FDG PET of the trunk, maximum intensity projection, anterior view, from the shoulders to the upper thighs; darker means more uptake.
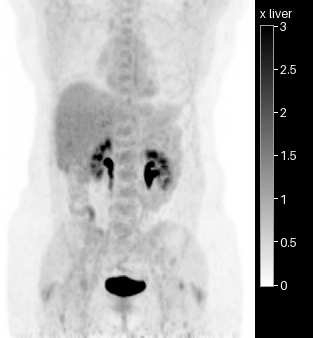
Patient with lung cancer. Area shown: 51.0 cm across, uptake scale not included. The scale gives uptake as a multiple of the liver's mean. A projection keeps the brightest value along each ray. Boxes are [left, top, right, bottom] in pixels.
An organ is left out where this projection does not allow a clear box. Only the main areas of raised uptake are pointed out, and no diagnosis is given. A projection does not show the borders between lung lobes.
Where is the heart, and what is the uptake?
At [101, 62, 161, 108]; peak uptake 1.1 times the liver's mean.
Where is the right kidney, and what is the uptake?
At [82, 135, 115, 185]; peak over 3 x liver, where the scale ends.
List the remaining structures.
Liver: [54, 82, 142, 175]; projected value about 1.1 x the liver's mean
Urinary bladder: [104, 274, 147, 298]; peak over 3 x liver, where the scale ends
Left kidney: [139, 144, 177, 195]; peak over 3 x liver, where the scale ends
Spleen: [139, 104, 180, 140]; projected value about 0.8 x the liver's mean